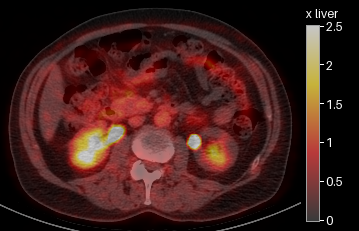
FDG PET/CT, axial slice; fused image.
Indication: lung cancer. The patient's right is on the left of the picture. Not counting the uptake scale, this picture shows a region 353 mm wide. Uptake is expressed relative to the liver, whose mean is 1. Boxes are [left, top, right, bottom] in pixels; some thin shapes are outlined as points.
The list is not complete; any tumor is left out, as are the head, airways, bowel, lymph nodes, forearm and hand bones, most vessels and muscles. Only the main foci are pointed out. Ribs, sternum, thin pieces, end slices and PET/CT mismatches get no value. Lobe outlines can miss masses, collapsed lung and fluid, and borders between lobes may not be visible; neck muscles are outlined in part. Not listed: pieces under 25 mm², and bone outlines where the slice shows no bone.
The slice passes through the abdomen.
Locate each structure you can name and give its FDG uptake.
Left kidney at [193, 128, 238, 170]. The right kidney is at [68, 120, 108, 168], mean uptake 1.9 times the liver's. The liver is at [38, 65, 64, 141]. The pancreas is at [118, 96, 151, 114], mean uptake 0.9 times the liver's. Aorta, [154, 111, 170, 127], mean uptake 1.0 times the liver's. Inferior vena cava at [129, 116, 144, 125]. Left deep back muscles, [152, 180, 207, 210], mean uptake 0.4 times the liver's. Right deep back muscles, [87, 175, 143, 208], mean uptake 0.4 times the liver's. The left psoas is at [174, 139, 186, 170], mean uptake 0.4 times the liver's. Right psoas [110, 136, 129, 165]: mean uptake 0.5 times the liver's. The vertebrae (parts of two levels) are at [132, 132, 173, 162] and [131, 162, 139, 177] and outline 139,166 142,166 148,173 158,171 160,174 150,184 148,192 150,202 148,204 144,202 146,198 145,182 142,178 135,178. Left rib: [252, 156, 259, 168].
Increased uptake in or close to the left kidney lies at [188, 135, 200, 148]; peak over 2.5 x liver, where the scale ends. Increased uptake in or close to the right kidney lies at [77, 127, 123, 163]; peak over 2.5 x liver, where the scale ends.